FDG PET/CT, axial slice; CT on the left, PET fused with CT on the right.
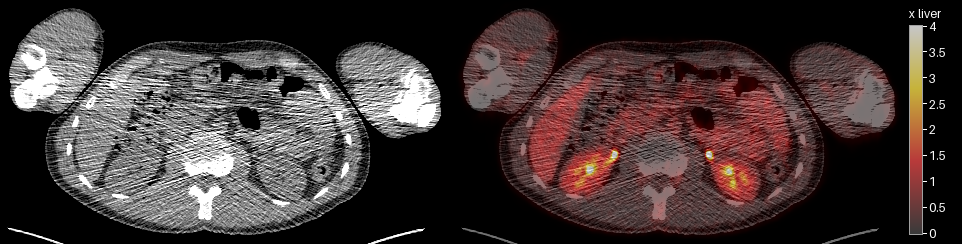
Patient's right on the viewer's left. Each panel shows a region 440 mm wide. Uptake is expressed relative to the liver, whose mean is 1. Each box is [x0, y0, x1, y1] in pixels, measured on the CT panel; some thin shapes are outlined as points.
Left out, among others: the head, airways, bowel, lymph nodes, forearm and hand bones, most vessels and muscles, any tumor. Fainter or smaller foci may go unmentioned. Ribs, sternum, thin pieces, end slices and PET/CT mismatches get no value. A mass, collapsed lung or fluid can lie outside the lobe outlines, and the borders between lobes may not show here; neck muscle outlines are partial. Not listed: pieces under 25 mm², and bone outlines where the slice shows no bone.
Abdomen.
The gallbladder is at [139, 75, 146, 80]. Left kidney, [256, 157, 304, 197], mean uptake 1.7 times the liver's. Right kidney, [104, 150, 157, 192], mean uptake 1.8 times the liver's. Liver [75, 77, 143, 180] and [156, 74, 169, 77]: mean uptake on this slice 0.9 times the whole liver's mean. The pancreas is at [187, 106, 203, 113]. Stomach at [239, 83, 257, 94]. Aorta at [212, 118, 224, 129]. Inferior vena cava at [178, 124, 189, 133]. Left deep back muscles [214, 191, 278, 224]: mean uptake 0.2 times the liver's. Right deep back muscles, [131, 190, 198, 223], mean uptake 0.2 times the liver's. Left psoas: [234, 150, 247, 177]. Right psoas at [166, 150, 179, 177]. The left humerus is at [389, 74, 430, 122], mean uptake 0.1 times the liver's. Right humerus at [39, 85, 57, 98]. The vertebra is at [185, 153, 231, 175] and [189, 186, 219, 218]. Right ribs at [86, 98, 94, 107] and [72, 116, 77, 126] and [80, 175, 89, 186]. The left ribs are at [321, 86, 328, 98] and [347, 134, 350, 143] and [342, 164, 348, 176] and [316, 188, 326, 197] and [274, 201, 286, 204].
Increased uptake in or close to the left kidney lies at [252, 150, 258, 160], [268, 165, 281, 188] and [286, 173, 292, 182]; highest among them: peak over 4 x liver, where the scale ends. On PET there is increased uptake at [121, 159, 142, 186] and [151, 150, 163, 165], in or next to the right kidney (brightest of these: peak over 4 x liver, where the scale ends).